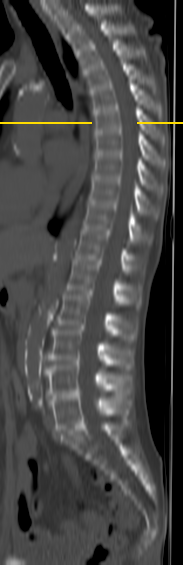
The yellow line on this side view shows where the following axial slice lies.
The slice is at T7.
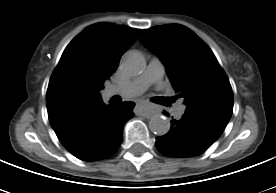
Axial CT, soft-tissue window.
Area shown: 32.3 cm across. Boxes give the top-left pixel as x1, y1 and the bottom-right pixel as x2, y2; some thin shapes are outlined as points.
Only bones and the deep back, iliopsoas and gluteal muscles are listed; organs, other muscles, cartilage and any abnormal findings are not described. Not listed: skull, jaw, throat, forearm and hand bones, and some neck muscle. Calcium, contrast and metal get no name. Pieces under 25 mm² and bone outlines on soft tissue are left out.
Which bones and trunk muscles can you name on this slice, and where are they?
Labeled structures:
T7: x1=125 y1=120 x2=149 y2=147 and x1=124 y1=154 x2=151 y2=169
Left rib 3: x1=212 y1=48 x2=221 y2=64
Left rib 4: x1=230 y1=79 x2=235 y2=92
Left rib 5: x1=233 y1=104 x2=237 y2=115
Left rib 6: x1=225 y1=123 x2=231 y2=135
Left rib 7: x1=201 y1=143 x2=217 y2=159
Left rib 8: x1=150 y1=139 x2=155 y2=154
Right rib 3: x1=56 y1=44 x2=65 y2=64
Right rib 4: x1=42 y1=79 x2=47 y2=95
Right rib 5: x1=42 y1=108 x2=47 y2=123
Right rib 6: x1=50 y1=130 x2=57 y2=146
Right rib 7: x1=67 y1=154 x2=84 y2=165
Sternum: x1=128 y1=18 x2=150 y2=28
Left scapula: x1=211 y1=130 x2=249 y2=157
Right scapula: x1=25 y1=132 x2=64 y2=160
Left paraspinal muscles: x1=142 y1=160 x2=168 y2=174
Right paraspinal muscles: x1=111 y1=161 x2=133 y2=174